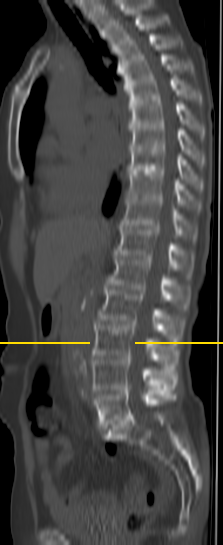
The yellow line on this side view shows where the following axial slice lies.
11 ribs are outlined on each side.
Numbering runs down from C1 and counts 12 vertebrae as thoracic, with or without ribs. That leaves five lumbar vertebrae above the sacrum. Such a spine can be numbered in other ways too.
The line crosses the L3 vertebral body.
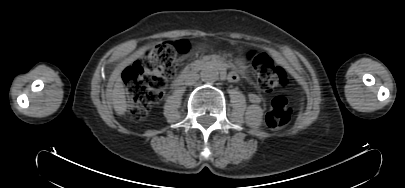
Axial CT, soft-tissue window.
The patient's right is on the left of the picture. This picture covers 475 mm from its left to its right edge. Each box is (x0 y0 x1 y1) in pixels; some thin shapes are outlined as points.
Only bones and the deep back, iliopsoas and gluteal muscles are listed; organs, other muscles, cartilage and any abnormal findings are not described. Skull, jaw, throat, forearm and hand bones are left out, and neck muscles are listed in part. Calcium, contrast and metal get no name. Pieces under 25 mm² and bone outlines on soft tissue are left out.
Anatomy:
Part of L2: (203 149 208 155)
L3 vertebra: outline 206,85 222,93 224,116 240,129 229,127 225,132 214,128 205,140 198,127 186,130 183,126 171,126 187,116 192,92
Left deep back muscles: (211 132 253 165)
Right deep back muscles: (153 132 201 165)
Left psoas: (229 90 244 122)
Right psoas: (165 92 180 121)